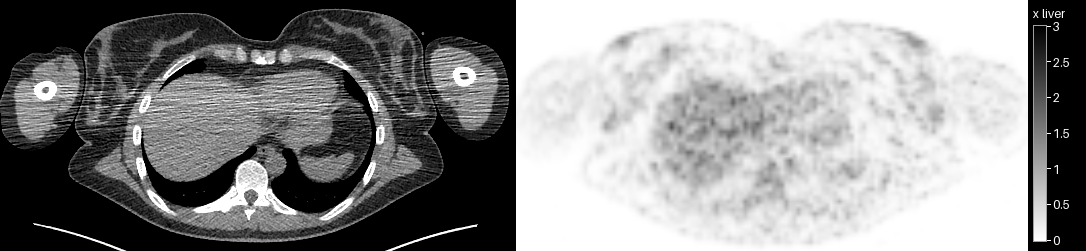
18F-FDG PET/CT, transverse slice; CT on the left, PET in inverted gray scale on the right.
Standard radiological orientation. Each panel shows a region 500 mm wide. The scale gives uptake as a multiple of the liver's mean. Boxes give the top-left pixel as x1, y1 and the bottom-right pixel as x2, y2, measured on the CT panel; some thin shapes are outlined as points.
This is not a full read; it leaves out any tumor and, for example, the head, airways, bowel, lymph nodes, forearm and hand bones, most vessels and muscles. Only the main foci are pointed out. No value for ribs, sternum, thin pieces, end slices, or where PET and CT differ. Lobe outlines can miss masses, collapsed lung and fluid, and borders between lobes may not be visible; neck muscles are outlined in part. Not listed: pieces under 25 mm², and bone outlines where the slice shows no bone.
Level of the lung bases and upper abdomen.
Outlined structures:
Liver: x1=144 y1=77 x2=254 y2=179; mean uptake on this slice 1.0 times the whole liver's mean
Left lower lobe: outline 365,100 374,120 375,143 366,171 357,185 337,205 320,212 301,211 282,202 272,184 287,169 284,156 287,149 294,149 304,171 318,180 346,177 361,163 371,137 370,121 362,110 364,104 361,101; mean uptake 0.3 times the liver's
Right lower lobe: outline 253,146 257,149 255,153 234,167 225,193 211,202 195,206 179,206 164,199 153,186 143,154 143,147 149,163 163,177 188,181 205,177; mean uptake 0.4 times the liver's
Right middle lobe: outline 198,58 206,58 205,70 201,73 184,74 164,83 176,71
Left upper lobe: x1=345 y1=72 x2=366 y2=100
Spleen: x1=305 y1=154 x2=350 y2=177; mean uptake 0.7 times the liver's
Myocardium: x1=297 y1=78 x2=336 y2=126
Right ventricle: x1=258 y1=70 x2=320 y2=114; mean uptake 0.7 times the liver's
Aorta: x1=265 y1=154 x2=286 y2=176; mean uptake 0.9 times the liver's
Inferior vena cava: x1=224 y1=135 x2=251 y2=156; mean uptake 0.7 times the liver's
Left deep back muscles: x1=252 y1=210 x2=299 y2=229; mean uptake 0.3 times the liver's
Right deep back muscles: x1=206 y1=209 x2=245 y2=226; mean uptake 0.3 times the liver's
Left humerus: x1=453 y1=66 x2=475 y2=86; mean uptake 0.3 times the liver's
Right humerus: x1=34 y1=81 x2=56 y2=100; mean uptake 0.3 times the liver's
Sternum: x1=253 y1=55 x2=271 y2=63
Vertebrae (parts of two levels): x1=221 y1=161 x2=270 y2=211 and x1=246 y1=210 x2=253 y2=218; mean uptake 1.0 times the liver's
Right ribs: x1=164 y1=56 x2=194 y2=77 and x1=140 y1=96 x2=150 y2=111 and x1=134 y1=125 x2=140 y2=143 and x1=137 y1=158 x2=145 y2=177 and outline 233,187 236,190 235,194 219,209 204,212 194,211 197,207 218,200 and x1=147 y1=190 x2=173 y2=214
Left ribs: x1=328 y1=56 x2=348 y2=69 and x1=368 y1=92 x2=376 y2=111 and x1=377 y1=125 x2=384 y2=143 and x1=365 y1=161 x2=374 y2=183 and x1=266 y1=189 x2=296 y2=214 and x1=321 y1=198 x2=353 y2=218